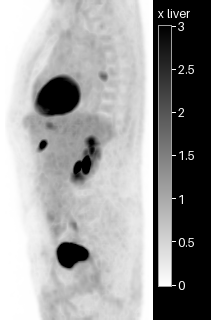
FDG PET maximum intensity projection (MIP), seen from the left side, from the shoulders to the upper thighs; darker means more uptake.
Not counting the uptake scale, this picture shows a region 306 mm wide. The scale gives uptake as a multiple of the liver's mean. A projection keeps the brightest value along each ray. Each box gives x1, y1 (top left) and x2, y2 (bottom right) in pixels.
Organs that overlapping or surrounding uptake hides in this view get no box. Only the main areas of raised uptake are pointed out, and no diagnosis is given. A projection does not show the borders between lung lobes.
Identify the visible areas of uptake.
The heart is at x1=31 y1=72 x2=89 y2=118, peak above the display maximum of 3 x liver. Liver, x1=21 y1=107 x2=118 y2=188, around 1.1 on the scale as projected. The bladder is at x1=54 y1=242 x2=89 y2=270, peak above the display maximum of 3 x liver. Kidney region, x1=66 y1=129 x2=110 y2=190, peak above the display maximum of 3 x liver.
Focal uptake at the level of the chest, at x1=98 y1=72 x2=107 y2=80: up to 1.8 x liver.
Further areas of uptake project over the abdomen or pelvis at x1=38 y1=139 x2=47 y2=150; peak above the display maximum of 3 x liver.